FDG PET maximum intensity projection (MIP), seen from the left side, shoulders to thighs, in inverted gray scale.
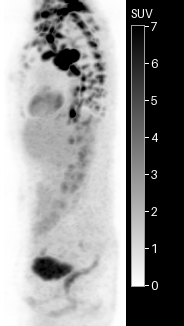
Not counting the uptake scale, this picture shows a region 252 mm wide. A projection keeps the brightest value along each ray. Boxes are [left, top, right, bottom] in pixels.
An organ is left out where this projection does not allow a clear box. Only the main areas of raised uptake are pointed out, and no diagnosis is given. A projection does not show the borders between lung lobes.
Visible uptake, head to foot:
Heart: [26, 74, 68, 120]; peak SUV 4.4 in this picture
Liver: [22, 106, 96, 176]; projected value about SUV 2.1
Urinary bladder: [30, 254, 74, 281]; peak above SUV 7, the top of the scale
Kidney region: [56, 113, 98, 204]; peak SUV 5.3 in this picture
An area of increased uptake lies at the level of the chest, covering [30, 4, 66, 62]; peak above SUV 7, the top of the scale. Increased uptake at the level of the chest covers [68, 85, 79, 123] (peak above SUV 7, the top of the scale). A focus of increased uptake lies at the level of the chest, at [80, 70, 106, 86]; peak above SUV 7, the top of the scale. Increased uptake at the level of the chest covers [70, 18, 94, 48] (peak above SUV 7, the top of the scale). There is a focus of increased uptake at the level of the chest (peak above SUV 7, the top of the scale), at [96, 59, 105, 72]. A focus of increased uptake lies at the level of the chest, at [91, 50, 101, 60]; peak SUV 6.8 in this picture.
Further increased uptake at [65, 272, 77, 287] (peak SUV 5.0 in this picture) lies outside the named organs, though on this projection it may overlap them.